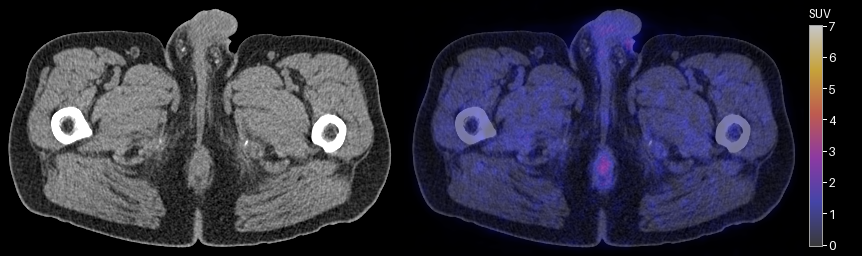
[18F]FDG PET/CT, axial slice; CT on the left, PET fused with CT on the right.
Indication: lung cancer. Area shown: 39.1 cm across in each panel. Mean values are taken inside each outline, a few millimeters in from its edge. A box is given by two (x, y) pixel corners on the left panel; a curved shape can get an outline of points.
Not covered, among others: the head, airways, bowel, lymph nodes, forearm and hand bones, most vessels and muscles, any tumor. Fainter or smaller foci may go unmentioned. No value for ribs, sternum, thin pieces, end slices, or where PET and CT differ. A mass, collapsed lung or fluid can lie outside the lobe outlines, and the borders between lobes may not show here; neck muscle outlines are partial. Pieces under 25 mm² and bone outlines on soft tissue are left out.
Level of the upper thighs, below the pelvic bones.
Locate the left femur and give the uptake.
At (312, 114)-(346, 152); SUVmean 0.8.
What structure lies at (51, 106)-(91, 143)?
Right femur, SUVmean 0.8.
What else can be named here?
Right gluteus maximus: (49, 157)-(161, 223); SUVmean 0.7
Left gluteus maximus: (242, 161)-(345, 226); SUVmean 0.7